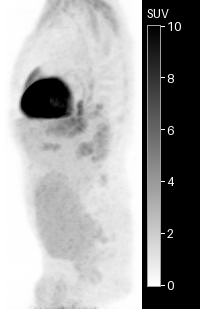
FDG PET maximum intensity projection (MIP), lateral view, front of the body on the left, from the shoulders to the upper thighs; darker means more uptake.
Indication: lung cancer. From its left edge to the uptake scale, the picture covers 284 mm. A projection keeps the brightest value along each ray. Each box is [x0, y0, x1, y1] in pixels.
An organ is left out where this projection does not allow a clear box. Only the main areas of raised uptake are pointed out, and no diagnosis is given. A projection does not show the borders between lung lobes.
Heart [18, 64, 94, 119]: peak above SUV 10, the top of the scale. Stomach, [17, 105, 92, 153], peak above SUV 10, the top of the scale. Kidney region [83, 112, 115, 167]: peak SUV 4.6 in this picture.
Focal uptake at the level of the chest, at [75, 98, 84, 116]: peak SUV 6.6 in this picture. Increased uptake at the levels from the lower neck down to the chest covers [79, 0, 117, 32] (peak SUV 4.4 in this picture). There is a focus of increased uptake at the level of the chest (peak SUV 4.0 in this picture), at [95, 103, 103, 111]. There is a focus of increased uptake at the level of the lower neck (peak SUV 3.4 in this picture), at [45, 0, 62, 20]. Focal uptake at the level of the lower neck, at [68, 0, 76, 5]: peak SUV 3.3 in this picture. A focus of increased uptake lies at the level of the lower neck, at [63, 0, 70, 9]; peak SUV 3.2 in this picture.